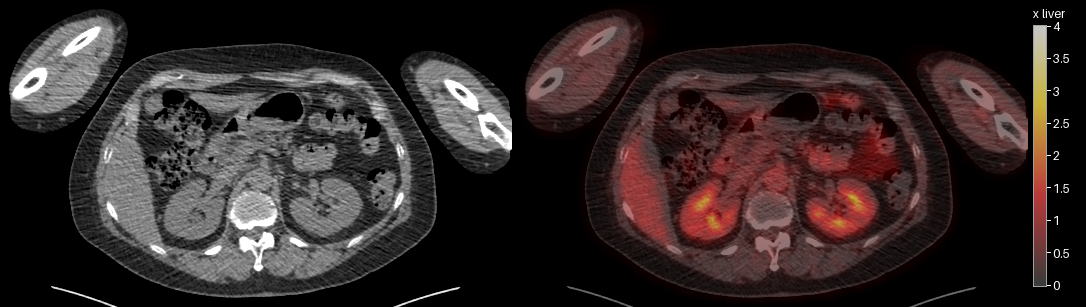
FDG PET/CT, axial view; CT on the left, PET fused with CT on the right.
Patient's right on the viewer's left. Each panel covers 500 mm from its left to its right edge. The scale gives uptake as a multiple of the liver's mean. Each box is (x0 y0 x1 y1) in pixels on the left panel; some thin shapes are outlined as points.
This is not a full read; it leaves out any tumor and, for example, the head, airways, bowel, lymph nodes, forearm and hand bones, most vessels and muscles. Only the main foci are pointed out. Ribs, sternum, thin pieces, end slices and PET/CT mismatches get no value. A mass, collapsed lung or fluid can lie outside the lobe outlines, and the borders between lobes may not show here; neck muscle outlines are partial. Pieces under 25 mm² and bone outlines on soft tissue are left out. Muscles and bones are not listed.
Abdominal level.
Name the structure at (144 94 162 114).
Gallbladder, mean uptake 0.3 times the liver's.
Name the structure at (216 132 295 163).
Pancreas, mean uptake 0.5 times the liver's.
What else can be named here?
Left kidney: (290 178 361 236); mean uptake 1.4 times the liver's
Stomach: (222 89 306 136); mean uptake 0.2 times the liver's
Liver: (107 120 162 243) and (189 91 260 113); mean uptake on this slice 0.7 times the whole liver's mean
Right kidney: (164 181 223 239); mean uptake 1.4 times the liver's
Portal and splenic vein: (241 145 280 156)
Inferior vena cava: (216 166 237 183); mean uptake 0.7 times the liver's
Aorta: (247 168 272 190); mean uptake 0.9 times the liver's
On PET there is increased uptake at (318 220 326 226) and (332 194 344 207), in or next to the left kidney (highest among them: peak uptake 2.8 times the liver's mean). On PET there is increased uptake at (180 196 193 208) and (192 216 202 227), in or next to the right kidney (highest among them: peak uptake 2.5 times the liver's mean).